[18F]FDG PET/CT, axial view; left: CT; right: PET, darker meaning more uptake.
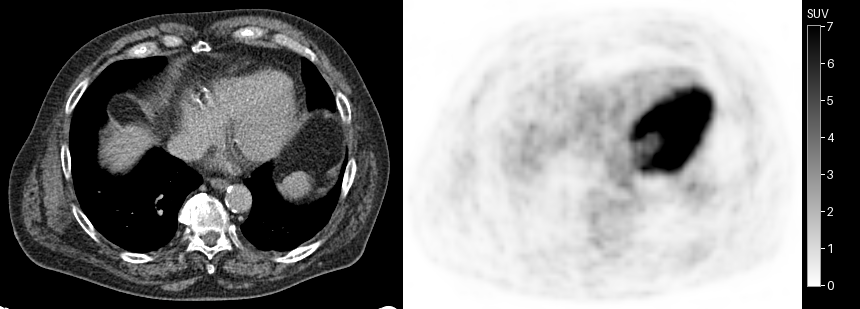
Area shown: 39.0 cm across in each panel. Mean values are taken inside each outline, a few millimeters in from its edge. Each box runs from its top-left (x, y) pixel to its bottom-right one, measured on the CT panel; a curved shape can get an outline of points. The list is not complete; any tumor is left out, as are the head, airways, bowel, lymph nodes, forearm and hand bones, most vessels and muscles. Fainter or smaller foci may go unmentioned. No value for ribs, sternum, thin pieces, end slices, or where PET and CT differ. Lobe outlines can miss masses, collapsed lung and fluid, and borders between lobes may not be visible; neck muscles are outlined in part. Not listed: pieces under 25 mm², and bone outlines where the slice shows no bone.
Level of the lung bases and upper abdomen.
Outlined structures:
Liver: (106, 125) to (150, 164)
Left lower lobe: (240, 159) to (346, 251); SUVmean about 0.7
Right lower lobe: (70, 110) to (201, 252); SUVmean about 0.6
Right middle lobe: (74, 56) to (166, 115); SUVmean about 0.5
Left upper lobe: (302, 59) to (333, 109); SUVmean about 0.6
Spleen: (280, 172) to (310, 197)
Myocardium: (223, 90) to (299, 164); over SUV 7, where the scale ends
Right atrium: (176, 101) to (215, 155); SUVmean about 2.0
Left ventricle: (243, 135) to (262, 144)
Right ventricle: (200, 68) to (290, 126); SUVmean about 2.2
Aorta: (225, 184) to (252, 212); SUVmean about 1.6
Inferior vena cava: (167, 136) to (202, 160)
Left deep back muscles: (217, 255) to (264, 275); SUVmean about 0.7
Right deep back muscles: (145, 255) to (202, 277); SUVmean about 0.8
Sternum: (193, 42) to (209, 50)
Vertebrae (parts of three levels): (179, 193) to (224, 223) and (193, 227) to (218, 231) and (219, 235) to (226, 243) and (191, 236) to (201, 243) and (187, 242) to (232, 258) and (208, 264) to (213, 272)
Right ribs: (65, 82) to (85, 112) and (62, 147) to (70, 178) and (74, 207) to (98, 241) and (122, 253) to (152, 261)
Left ribs: (337, 93) to (350, 123) and (342, 159) to (355, 197) and (229, 226) to (239, 245) and outline (317, 242) (318, 245) (309, 254) (298, 260) (274, 260) (283, 258) (293, 250) (304, 249)